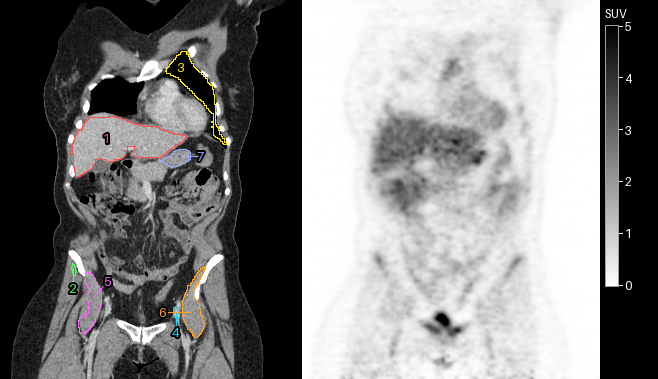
[18F]FDG PET/CT, coronal view; CT on the left, PET in inverted gray scale on the right.
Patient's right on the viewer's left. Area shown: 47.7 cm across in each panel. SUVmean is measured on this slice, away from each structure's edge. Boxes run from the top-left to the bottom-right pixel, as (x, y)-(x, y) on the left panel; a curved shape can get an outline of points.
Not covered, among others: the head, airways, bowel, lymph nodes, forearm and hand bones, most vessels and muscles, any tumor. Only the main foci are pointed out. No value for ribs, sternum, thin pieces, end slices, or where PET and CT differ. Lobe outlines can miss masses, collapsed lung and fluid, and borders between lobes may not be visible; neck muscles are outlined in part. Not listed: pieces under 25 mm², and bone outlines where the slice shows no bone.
The plane lies in the front part of the trunk.
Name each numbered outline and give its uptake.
1: liver, SUVmean 2.9
2: right gluteus minimus
3: left upper lobe, SUVmean 0.4
4: left external iliac or femoral vein
5: right iliopsoas, SUVmean 0.8
6: left iliopsoas, SUVmean 0.8
7: stomach, SUVmean 2.8; within 1 cm of its outline or inside it: peak SUV 4.3 in this picture
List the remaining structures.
Urinary bladder: (140, 315)-(144, 322)
Gallbladder: (93, 159)-(109, 172); SUVmean 2.0
Right middle lobe: (88, 80)-(139, 114); SUVmean 0.5
Right upper lobe: outline (114, 76) (119, 76) (129, 83) (142, 81) (141, 88) (104, 79)
Pancreas: (128, 160)-(166, 193); SUVmean 1.8
Myocardium: (173, 95)-(207, 131); SUVmean 1.4
Left ventricle: (182, 101)-(203, 128); SUVmean 2.0
Right ventricle: (144, 80)-(185, 131); SUVmean 1.5
Left external iliac or femoral artery: (176, 300)-(179, 306)
Right external iliac or femoral artery: (104, 296)-(109, 301)
Right external iliac or femoral vein: (104, 302)-(111, 314)
Portal and splenic vein: (128, 147)-(133, 149)
Left gluteus medius: (213, 268)-(224, 304); SUVmean 0.7
Left gluteus minimus: (205, 270)-(216, 307); SUVmean 0.8
Left ilium: outline (218, 253) (222, 255) (221, 259) (209, 268) (205, 276) (205, 281) (199, 285) (199, 294) (196, 299) (194, 291) (206, 269) (206, 264) (211, 257); SUVmean 2.1
Left pubic bone: (143, 323)-(165, 342); SUVmean 3.1
Right pubic bone: (117, 320)-(140, 341); SUVmean 2.9
Right ilium: outline (68, 250) (74, 250) (78, 254) (78, 257) (81, 261) (81, 266) (83, 267) (84, 275) (79, 272) (77, 264) (68, 253)
Sternum: (137, 60)-(159, 80)
Right ribs: (100, 74)-(110, 77) and (88, 83)-(95, 88) and (82, 100)-(87, 111) and (76, 121)-(81, 127) and (68, 134)-(72, 141) and (70, 164)-(73, 174)
Left ribs: (189, 46)-(195, 56) and (201, 71)-(207, 75) and (210, 82)-(215, 86) and (216, 102)-(219, 114) and (219, 125)-(224, 129) and (227, 137)-(229, 144) and (223, 170)-(226, 178) and (225, 187)-(228, 193)